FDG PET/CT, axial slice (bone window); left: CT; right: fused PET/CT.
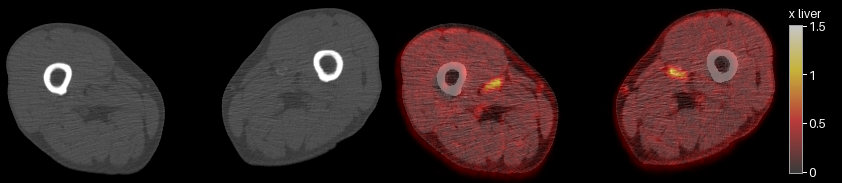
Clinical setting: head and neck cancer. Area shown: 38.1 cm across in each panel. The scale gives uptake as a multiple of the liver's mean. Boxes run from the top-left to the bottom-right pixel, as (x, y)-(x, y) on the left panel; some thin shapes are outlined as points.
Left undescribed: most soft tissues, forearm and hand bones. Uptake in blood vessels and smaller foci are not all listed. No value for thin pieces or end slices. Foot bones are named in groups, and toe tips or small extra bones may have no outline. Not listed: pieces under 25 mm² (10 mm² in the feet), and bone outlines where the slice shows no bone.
The slice passes through the thighs.
Left femur, (312, 49)-(343, 82), mean uptake 0.1 times the liver's. Right femur, (42, 61)-(72, 95), mean uptake 0.1 times the liver's.